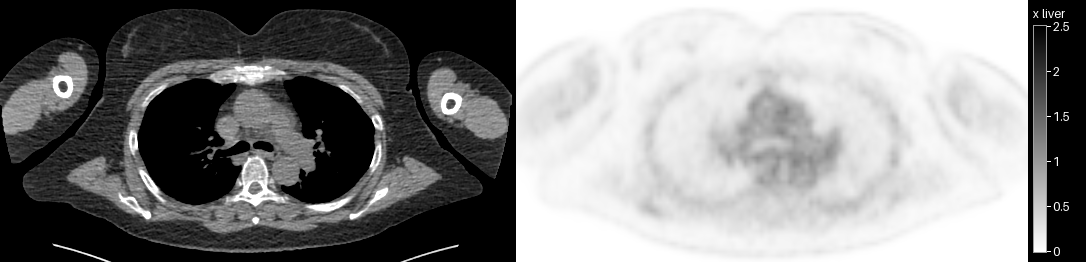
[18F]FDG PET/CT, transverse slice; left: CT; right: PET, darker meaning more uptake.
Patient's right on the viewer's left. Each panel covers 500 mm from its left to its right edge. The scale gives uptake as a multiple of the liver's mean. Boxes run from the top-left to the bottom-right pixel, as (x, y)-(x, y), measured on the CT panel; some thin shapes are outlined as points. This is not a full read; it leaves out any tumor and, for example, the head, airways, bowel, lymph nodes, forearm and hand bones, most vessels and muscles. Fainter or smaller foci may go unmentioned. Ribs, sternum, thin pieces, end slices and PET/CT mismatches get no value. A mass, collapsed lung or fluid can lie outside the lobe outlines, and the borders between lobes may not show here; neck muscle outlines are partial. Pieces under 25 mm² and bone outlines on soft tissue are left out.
Chest.
Anatomy and uptake:
- Left lower lobe: (282, 171)-(347, 202); mean uptake 0.3 times the liver's
- Right lower lobe: (170, 168)-(238, 204); mean uptake 0.3 times the liver's
- Left upper lobe: (285, 79)-(374, 189); mean uptake 0.3 times the liver's
- Right upper lobe: (140, 84)-(237, 195); mean uptake 0.3 times the liver's
- Aorta: (236, 91)-(272, 130) and (272, 154)-(298, 184); mean uptake 0.9 times the liver's
- Pulmonary artery: (272, 112)-(313, 167); mean uptake 0.8 times the liver's
- Left deep back muscles: (260, 202)-(294, 221); mean uptake 0.4 times the liver's
- Right deep back muscles: (217, 202)-(251, 222); mean uptake 0.4 times the liver's
- Left humerus: (441, 93)-(461, 114); mean uptake 0.3 times the liver's
- Right humerus: (53, 75)-(72, 97); mean uptake 0.3 times the liver's
- Left scapula: (350, 188)-(387, 218)
- Right scapula: (120, 196)-(150, 217)
- Sternum: (233, 66)-(268, 83)
- Vertebra: (229, 157)-(282, 205); mean uptake 0.8 times the liver's
- Right ribs: (144, 86)-(163, 104) and (129, 131)-(137, 153) and (140, 169)-(163, 201)
- Left ribs: (340, 86)-(359, 101) and (372, 115)-(382, 128) and (371, 145)-(380, 171) and (307, 199)-(348, 210)